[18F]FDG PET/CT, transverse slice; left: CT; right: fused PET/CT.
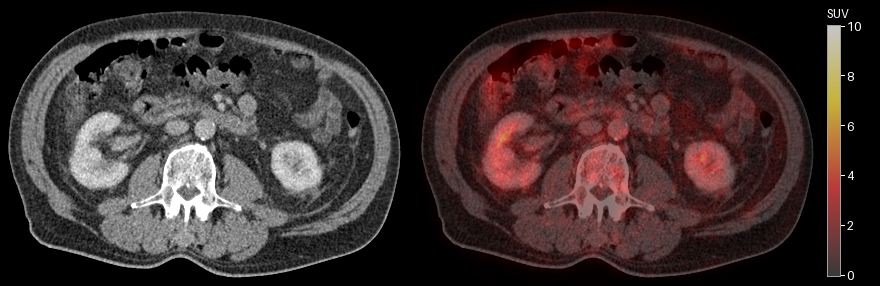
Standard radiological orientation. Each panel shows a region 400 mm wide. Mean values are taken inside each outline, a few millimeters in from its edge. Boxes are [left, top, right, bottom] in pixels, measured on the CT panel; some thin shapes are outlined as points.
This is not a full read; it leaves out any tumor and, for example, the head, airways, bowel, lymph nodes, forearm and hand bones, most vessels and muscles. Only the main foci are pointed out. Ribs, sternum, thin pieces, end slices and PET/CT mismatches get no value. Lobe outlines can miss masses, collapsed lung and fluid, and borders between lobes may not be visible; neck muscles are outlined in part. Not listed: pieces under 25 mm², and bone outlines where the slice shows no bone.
Abdomen.
| Structure | Location | Uptake |
|---|---|---|
| left kidney | [271, 140, 321, 190] | SUVmean 2.4 |
| right kidney | [70, 113, 127, 187] | SUVmean 2.9 |
| pancreas | [167, 96, 198, 113] | SUVmean 1.4 |
| aorta | [194, 119, 215, 138] | SUVmean 2.0 |
| inferior vena cava | [165, 120, 189, 133] | SUVmean 1.5 |
| left deep back muscles | [193, 211, 262, 256] | SUVmean 0.9 |
| right deep back muscles | [105, 208, 181, 250] | SUVmean 0.9 |
| left psoas | [222, 156, 259, 201] | SUVmean 0.9 |
| right psoas | [130, 156, 158, 195] | SUVmean 1.1 |
| vertebrae (parts of two levels) | outline 188,145 204,146 215,166 213,189 216,195 235,203 239,209 216,205 206,218 202,218 200,206 191,204 185,221 182,202 173,205 170,216 165,215 167,210 161,202 133,207 133,203 159,192 168,156 and [174, 205, 178, 213] and [196, 206, 201, 215] | SUVmean 2.1 |
Increased uptake in or close to the left kidney lies at [286, 155, 292, 161]; peak SUV 5.0 in this picture. Increased uptake in or close to the right kidney lies at [85, 126, 99, 147]; peak SUV 4.8 in this picture.